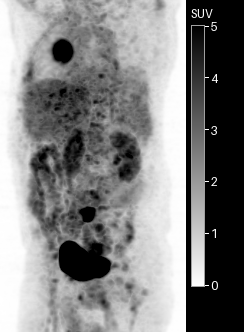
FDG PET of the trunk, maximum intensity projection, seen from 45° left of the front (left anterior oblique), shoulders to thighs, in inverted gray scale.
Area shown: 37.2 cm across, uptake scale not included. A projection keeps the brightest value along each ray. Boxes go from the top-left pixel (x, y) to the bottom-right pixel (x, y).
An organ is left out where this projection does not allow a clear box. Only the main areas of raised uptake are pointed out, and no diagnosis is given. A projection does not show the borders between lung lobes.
From top to bottom:
Liver: (20, 78) to (100, 159); around SUV 3.4 as projected
Spleen: (109, 91) to (154, 150); around SUV 2.7 as projected
Right kidney: (57, 132) to (87, 183); peak above the display maximum of SUV 5
Left kidney: (107, 134) to (143, 182); peak above the display maximum of SUV 5
Bladder: (57, 239) to (113, 282); peak above the display maximum of SUV 5
There is a focus of increased uptake in the chest, right of the midline (peak above the display maximum of SUV 5), at (50, 38) to (75, 65). There is a focus of increased uptake over the spine (peak above the display maximum of SUV 5), at (77, 206) to (96, 222). Focal uptake over the spine, at (89, 190) to (99, 200): peak above the display maximum of SUV 5. There is a focus of increased uptake over the right pelvic bone (SUV up to 4.8 here), at (94, 223) to (103, 232). There is a focus of increased uptake over the liver (SUV up to 4.6 here), at (45, 101) to (50, 107). There is a focus of increased uptake in the chest, right of the midline (SUV up to 4.0 here), at (27, 70) to (32, 77).
Further increased uptake at (30, 146) to (52, 174) (peak above the display maximum of SUV 5) lies outside the named organs, though on this projection it may overlap them. There is also increased uptake at (83, 237) to (93, 246) and (96, 241) to (105, 248) on this projection (highest among them: peak above the display maximum of SUV 5).